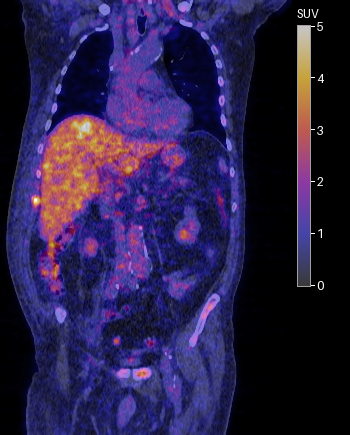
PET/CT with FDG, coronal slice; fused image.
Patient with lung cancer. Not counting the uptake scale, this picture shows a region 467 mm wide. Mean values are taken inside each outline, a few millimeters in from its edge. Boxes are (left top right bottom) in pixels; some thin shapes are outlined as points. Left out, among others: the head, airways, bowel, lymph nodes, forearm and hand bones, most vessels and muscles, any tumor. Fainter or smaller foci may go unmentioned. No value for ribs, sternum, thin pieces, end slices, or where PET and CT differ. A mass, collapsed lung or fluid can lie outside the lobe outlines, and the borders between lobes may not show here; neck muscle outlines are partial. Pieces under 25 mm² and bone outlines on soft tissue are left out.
The plane lies in the middle of the trunk.
Anatomy and uptake:
Left adrenal: (163 193 165 198)
Bladder: (131 360 139 365)
Left kidney: (174 204 200 245); mean SUV 1.9
Right kidney: (82 236 97 256); mean SUV 2.4
Liver: (38 114 167 241); mean SUV 3.0 outside the foci
Lower lobe of the left lung: (190 99 225 145); mean SUV 0.5
Lower lobe of the right lung: outline 62,101 85,103 88,107 101,111 101,117 91,113 83,113 82,111 81,113 73,113 60,119 48,132 52,118 57,110 57,103; mean SUV 0.4
Middle lobe of the right lung: (57 84 106 110); mean SUV 0.5
Upper lobe of the left lung: (163 24 219 108); mean SUV 0.4
Upper lobe of the right lung: (62 30 112 85); mean SUV 0.4
Pancreas: (171 176 188 185)
Spleen: (218 156 226 171)
Stomach with its contents: (160 144 185 166); mean SUV 2.0
Left lobe of the thyroid: (147 7 154 21)
Right lobe of the thyroid: (127 4 133 23)
Heart muscle: outline 168,96 179,97 186,103 189,109 188,123 176,136 156,136 147,130 145,120 149,126 155,129 169,131 178,126 182,119 182,111 174,102 159,102 160,99; mean SUV 1.1
Right atrium: (105 94 142 134); mean SUV 1.6
Left ventricle: (143 103 181 130); mean SUV 1.5
Aorta: (116 39 161 110) and (126 225 151 275); mean SUV 1.5
Left common iliac artery: (128 272 138 290); mean SUV 1.3
Left external iliac or femoral artery: (162 345 170 357)
Left femoral artery: (174 375 179 387)
Right iliac artery: (105 283 118 297); mean SUV 1.3
Right femoral artery: (81 362 87 376)
Left external iliac or femoral vein: (160 354 171 383); mean SUV 1.1
Right common iliac vein: (115 277 118 280)
IVC: (113 214 128 275); mean SUV 1.5
Portal or splenic vein: (101 157 120 173) and (159 172 172 181) and (96 159 98 162); mean SUV 2.3
Pulmonary artery: (138 71 156 89); mean SUV 1.4
Left gluteus medius: (213 336 217 342)
Left gluteus minimus: (202 315 215 346); mean SUV 0.7
Left iliopsoas muscle: (175 304 203 380); mean SUV 0.7
Left iliac bone: outline 213,292 218,294 219,299 207,311 203,325 195,339 195,344 190,346 189,339 198,325 208,296 211,296; mean SUV 1.8
Left pubic bone near the pubic tubercle: (133 367 150 381); mean SUV 2.6
Right iliac bone: (55 306 65 321)
Right pubic bone near the pubic tubercle: (116 367 129 378)
Left clavicle: (178 2 189 10)
Right clavicle: (99 4 109 14)
Right ribs: (95 24 106 31) and (80 36 86 42) and (69 51 75 59) and (62 66 66 74) and (55 84 61 93) and (51 103 56 113) and (45 120 50 130) and (38 144 42 151) and (36 169 39 175)
Left ribs: (180 21 191 25) and (201 32 207 38) and (212 45 217 53) and (215 60 221 66) and (218 77 222 85) and (219 96 223 106) and (220 114 225 125) and (226 139 230 149) and (230 167 233 175) and (232 202 235 211)
A focus of increased uptake lies in the liver, at (79 122 89 132); peak above the display maximum of SUV 5. There is a focus of increased uptake in the liver (peak above the display maximum of SUV 5), at (79 135 81 138).